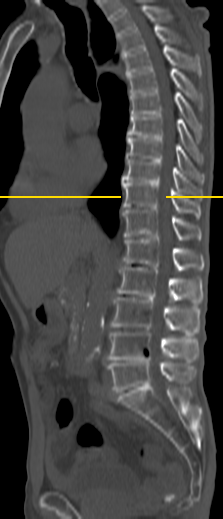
Sagittal CT along the spine; the yellow line, broken over the vertebra, marks the level of the next picture.
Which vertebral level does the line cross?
The line crosses the T11 vertebral body.
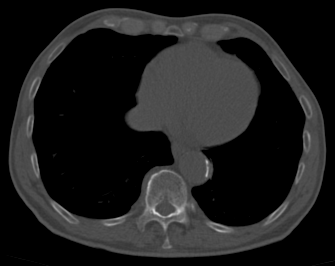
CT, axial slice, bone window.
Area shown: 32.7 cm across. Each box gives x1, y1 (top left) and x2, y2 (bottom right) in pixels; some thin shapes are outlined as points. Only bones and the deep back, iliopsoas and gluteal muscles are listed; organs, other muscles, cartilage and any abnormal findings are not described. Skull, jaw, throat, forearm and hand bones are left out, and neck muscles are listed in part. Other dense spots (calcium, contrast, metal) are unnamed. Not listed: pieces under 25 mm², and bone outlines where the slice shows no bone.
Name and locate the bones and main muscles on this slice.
Part of T10: x1=162 y1=235 x2=170 y2=248. T11: x1=136 y1=169 x2=188 y2=230. Left rib 6 at x1=273 y1=60 x2=289 y2=80. Left rib 7: x1=299 y1=95 x2=312 y2=117. Left rib 8 at x1=303 y1=131 x2=309 y2=153. Left rib 9 at x1=296 y1=163 x2=304 y2=182. Left rib 10 at x1=263 y1=203 x2=287 y2=225. Left rib 11: x1=206 y1=222 x2=232 y2=231. Right rib 6: x1=48 y1=44 x2=64 y2=62. Right rib 7: x1=29 y1=78 x2=39 y2=99. The right rib 8 is at x1=26 y1=115 x2=33 y2=137. Right rib 9: x1=31 y1=154 x2=39 y2=177. The right rib 10 is at x1=51 y1=201 x2=78 y2=224. Right rib 11: x1=103 y1=215 x2=125 y2=225. Sternum at x1=165 y1=27 x2=181 y2=35. The left paraspinal muscles are at x1=171 y1=225 x2=222 y2=245. Right paraspinal muscles: x1=108 y1=225 x2=159 y2=245.